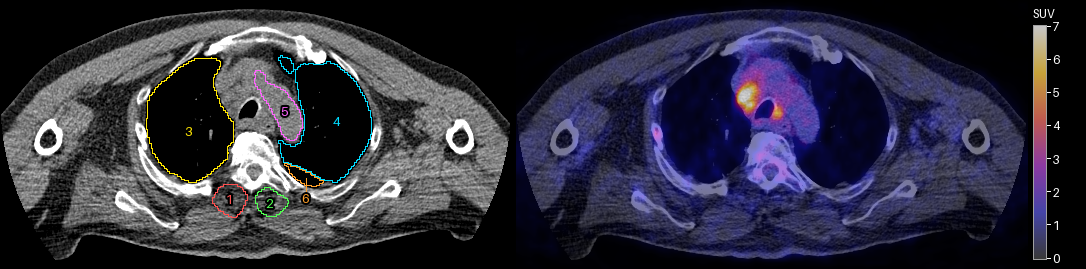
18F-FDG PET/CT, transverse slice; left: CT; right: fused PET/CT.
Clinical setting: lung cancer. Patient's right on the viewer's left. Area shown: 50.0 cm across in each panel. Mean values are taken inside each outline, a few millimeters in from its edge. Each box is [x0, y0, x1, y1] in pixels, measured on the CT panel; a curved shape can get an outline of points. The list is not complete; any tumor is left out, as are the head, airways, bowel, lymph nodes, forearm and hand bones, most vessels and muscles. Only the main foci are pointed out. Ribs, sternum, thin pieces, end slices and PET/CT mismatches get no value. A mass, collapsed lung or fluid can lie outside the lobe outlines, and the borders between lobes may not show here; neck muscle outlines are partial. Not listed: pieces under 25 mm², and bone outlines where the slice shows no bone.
Chest.
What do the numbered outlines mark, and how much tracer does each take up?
1: right deep back muscles, SUVmean 0.9
2: left deep back muscles, SUVmean 0.7
3: right upper lobe, SUVmean 0.6
4: left upper lobe, SUVmean 0.5
5: aorta, SUVmean 1.8
6: left lower lobe
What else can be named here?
Left humerus: [446, 119, 472, 153]; SUVmean 0.2
Right humerus: [34, 119, 62, 155]; SUVmean 0.4
Left scapula: outline 389,179 395,180 399,185 398,193 394,197 377,196 366,200 345,221 328,223 328,218 333,217 332,220 337,220 346,217 359,202 376,192; SUVmean 0.7
Right scapula: outline 120,190 149,209 160,221 177,222 177,227 161,225 143,209 137,208 129,212 120,208 115,201; SUVmean 1.0
Sternum: [231, 26, 296, 48]
Vertebrae (parts of two levels): [239, 134, 275, 159] and outline 241,146 268,162 272,173 284,183 287,191 278,190 268,182 250,190 230,178 241,164; SUVmean 1.7
Right ribs: [169, 47, 197, 73] and [137, 86, 148, 103] and [137, 123, 146, 148] and outline 141,147 167,180 177,184 209,181 210,191 175,194 158,185 144,168 and [231, 156, 238, 164]
Left ribs: [309, 50, 325, 63] and [332, 54, 357, 80] and [371, 126, 380, 151] and outline 275,157 289,176 314,191 356,180 339,196 320,200 297,187 290,188 273,168
A focus of increased uptake lies in the chest, right of the midline, next to the right upper lobe, at [220, 80, 244, 113]; peak above SUV 7, the top of the scale. There is a focus of increased uptake in the chest, near the midline, next to the aorta (peak SUV 5.7 in this picture), at [256, 104, 266, 119].